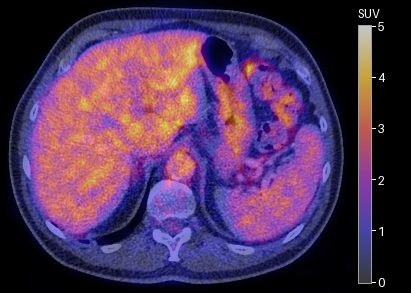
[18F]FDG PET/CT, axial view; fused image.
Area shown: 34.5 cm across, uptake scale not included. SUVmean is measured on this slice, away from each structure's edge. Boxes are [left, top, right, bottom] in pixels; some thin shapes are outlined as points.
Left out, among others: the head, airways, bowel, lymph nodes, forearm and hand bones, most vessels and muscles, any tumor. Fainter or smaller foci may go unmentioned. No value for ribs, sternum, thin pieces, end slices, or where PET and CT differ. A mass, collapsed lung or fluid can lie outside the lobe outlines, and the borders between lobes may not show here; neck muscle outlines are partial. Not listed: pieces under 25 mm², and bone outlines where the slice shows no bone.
Level of the lung bases and upper abdomen.
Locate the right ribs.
At [31, 104, 38, 118] and [23, 154, 28, 175] and [46, 221, 62, 237] and [102, 244, 118, 252].
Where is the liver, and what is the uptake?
At [29, 30, 207, 234]; SUVmean about 2.8.
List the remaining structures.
Left deep back muscles: [180, 238, 238, 269]; SUVmean about 0.8
Right adrenal gland: [133, 162, 136, 184]
Spleen: [214, 124, 322, 240]; SUVmean about 2.2
Right deep back muscles: [105, 239, 165, 266]; SUVmean about 0.6
Left ribs: [302, 70, 309, 81] and [320, 118, 326, 130] and [323, 162, 329, 180] and [283, 224, 302, 241] and [228, 245, 253, 254]
Aorta: [166, 153, 195, 180]; SUVmean about 2.9
Portal and splenic vein: [262, 173, 272, 190] and [245, 159, 261, 169] and [133, 98, 144, 107]
Inferior vena cava: [128, 138, 156, 155]; SUVmean about 2.7
Stomach: [197, 34, 255, 177]; SUVmean about 2.1; in or next to it: peak SUV 4.5 in this picture
Vertebrae (parts of two levels): [148, 181, 190, 203] and [183, 227, 190, 234] and [153, 228, 159, 238] and [156, 233, 189, 260]; SUVmean about 1.1
Right lower lobe: outline 145,198 141,217 129,234 112,243 99,243 100,238 115,235 130,225 136,218